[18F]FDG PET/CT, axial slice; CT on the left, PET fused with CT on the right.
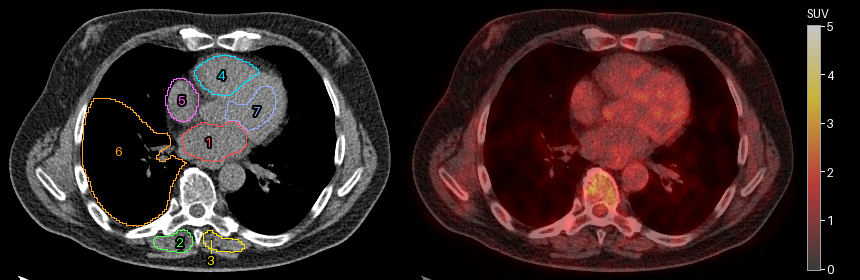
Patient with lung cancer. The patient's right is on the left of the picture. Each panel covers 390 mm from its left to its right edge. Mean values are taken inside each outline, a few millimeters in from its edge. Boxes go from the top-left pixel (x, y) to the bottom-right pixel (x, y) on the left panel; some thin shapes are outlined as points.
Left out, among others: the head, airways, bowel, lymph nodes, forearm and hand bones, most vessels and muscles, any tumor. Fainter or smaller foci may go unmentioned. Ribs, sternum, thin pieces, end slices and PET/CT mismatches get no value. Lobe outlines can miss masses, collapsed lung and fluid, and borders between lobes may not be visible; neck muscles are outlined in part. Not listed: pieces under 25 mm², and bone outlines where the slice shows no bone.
The slice passes through the chest.
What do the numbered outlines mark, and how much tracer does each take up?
1: left atrium, mean SUV 1.3
2: right paraspinal muscles, mean SUV 0.8
3: left paraspinal muscles, mean SUV 0.8
4: right ventricle, mean SUV 1.2
5: right atrium, mean SUV 1.3
6: lower lobe of the right lung, mean SUV 0.5
7: left ventricle, mean SUV 1.5
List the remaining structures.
Lower lobe of the left lung: (227, 150) to (333, 234); mean SUV 0.6
Middle lobe of the right lung: (94, 46) to (190, 132); mean SUV 0.4
Upper lobe of the left lung: (256, 46) to (335, 155); mean SUV 0.4
Heart muscle: outline (259, 73) (281, 79) (286, 87) (287, 108) (278, 128) (269, 137) (254, 140) (248, 132) (262, 126) (276, 108) (273, 87) (260, 85) (246, 103) (237, 103) (228, 96); mean SUV 1.6
Aorta: (219, 162) to (246, 191) and (199, 101) to (222, 120); mean SUV 1.5
Left scapula: (338, 170) to (359, 195)
Right scapula: (37, 170) to (64, 199)
Sternum: (191, 33) to (236, 49)
Vertebrae (parts of two levels): (163, 167) to (229, 235) and (194, 229) to (201, 242); mean SUV 2.1
Right ribs: (74, 107) to (85, 145) and (76, 167) to (87, 192) and outline (173, 199) (178, 206) (155, 234) (139, 237) (126, 235) (168, 212) and (88, 204) to (110, 229)
Left ribs: (325, 81) to (338, 115) and (334, 136) to (344, 165) and (311, 187) to (330, 217) and (225, 217) to (238, 231) and (240, 230) to (287, 245)